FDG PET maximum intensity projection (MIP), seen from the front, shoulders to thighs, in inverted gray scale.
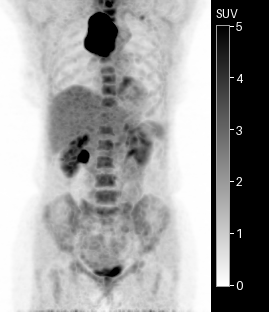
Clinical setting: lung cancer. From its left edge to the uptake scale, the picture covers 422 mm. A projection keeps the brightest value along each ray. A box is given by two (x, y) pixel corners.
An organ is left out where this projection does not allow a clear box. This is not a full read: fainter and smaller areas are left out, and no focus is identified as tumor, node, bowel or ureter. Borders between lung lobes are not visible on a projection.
[{"structure": "heart", "location": "(90, 65)-(151, 116)", "uptake": "peak SUV 4.2 in this picture"}, {"structure": "liver", "location": "(48, 85)-(141, 156)", "uptake": "projected value about SUV 2.6"}, {"structure": "spleen", "location": "(130, 119)-(164, 144)", "uptake": "projected value about SUV 2.0"}, {"structure": "left kidney", "location": "(119, 122)-(152, 179)", "uptake": "peak SUV 4.8 in this picture"}, {"structure": "right kidney", "location": "(57, 129)-(92, 179)", "uptake": "peak above SUV 5, the top of the scale"}, {"structure": "urinary bladder", "location": "(91, 263)-(126, 284)", "uptake": "peak above SUV 5, the top of the scale"}]
Increased uptake in the chest, near the midline covers (83, 11)-(118, 57) (peak above SUV 5, the top of the scale).